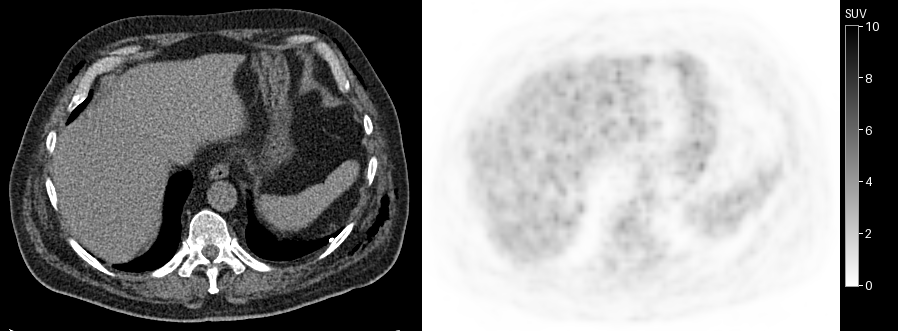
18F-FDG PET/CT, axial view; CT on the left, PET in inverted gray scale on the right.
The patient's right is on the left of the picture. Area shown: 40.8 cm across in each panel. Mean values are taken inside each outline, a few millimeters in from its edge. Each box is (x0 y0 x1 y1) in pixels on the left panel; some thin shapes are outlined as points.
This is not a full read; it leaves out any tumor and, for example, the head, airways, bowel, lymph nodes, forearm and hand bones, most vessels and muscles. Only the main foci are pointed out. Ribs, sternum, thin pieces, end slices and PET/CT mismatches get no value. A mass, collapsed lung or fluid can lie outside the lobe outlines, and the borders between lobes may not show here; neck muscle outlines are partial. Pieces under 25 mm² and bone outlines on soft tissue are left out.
Lower chest and upper abdomen.
Anatomy and uptake:
Liver: (52 54 246 263); SUVmean about 1.9
Left lower lobe: outline 249,205 257,223 280,241 309,242 329,236 328,241 289,260 260,257 250,249 246,240; SUVmean about 0.3
Right lower lobe: outline 183,171 188,171 191,176 191,187 180,208 179,240 169,260 154,269 115,267 140,258 157,243 164,223 170,179; SUVmean about 0.2
Right middle lobe: (69 91 91 121)
Spleen: (260 161 357 229); SUVmean about 1.8
Stomach: (244 53 293 169); SUVmean about 2.2; within 1 cm of its outline or inside it: peak SUV 4.2 in this picture
Aorta: (207 181 237 210); SUVmean about 1.6
Inferior vena cava: (170 148 194 164); SUVmean about 1.1
Left deep back muscles: (218 270 274 297); SUVmean about 0.6
Right deep back muscles: (147 273 206 300); SUVmean about 0.7
Vertebrae (parts of two levels): (178 210 243 275) and (206 267 219 292); SUVmean about 1.9
Right ribs: (69 94 85 110) and (47 133 54 152) and (47 181 57 210) and (72 241 114 275) and outline 184,243 187,245 188,253 181,258 179,263 166,274 152,276 155,271 166,265 182,249
Left ribs: (364 116 371 133) and (367 159 376 184) and (318 225 351 258) and outline 233,240 246,254 268,269 257,269 240,259 232,249